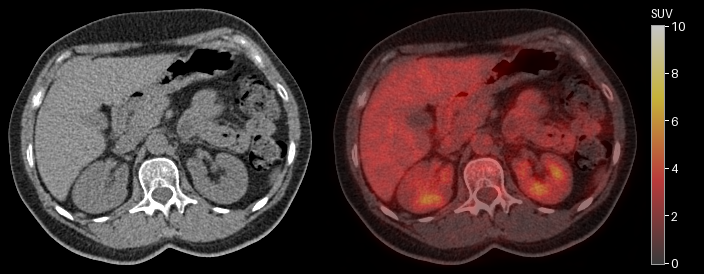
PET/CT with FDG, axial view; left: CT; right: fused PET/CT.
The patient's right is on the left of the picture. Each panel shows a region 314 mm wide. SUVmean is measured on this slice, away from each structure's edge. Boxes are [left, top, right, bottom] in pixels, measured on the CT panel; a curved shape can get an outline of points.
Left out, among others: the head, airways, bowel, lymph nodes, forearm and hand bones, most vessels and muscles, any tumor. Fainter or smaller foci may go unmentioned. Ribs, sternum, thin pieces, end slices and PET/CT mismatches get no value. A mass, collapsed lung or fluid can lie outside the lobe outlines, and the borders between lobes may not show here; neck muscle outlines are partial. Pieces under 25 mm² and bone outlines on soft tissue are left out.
Abdominal level.
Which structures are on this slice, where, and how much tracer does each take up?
Outlined structures:
- Left adrenal gland: [181, 140, 191, 144]
- Gallbladder: [85, 112, 107, 128]; SUVmean 1.3
- Left kidney: [186, 154, 247, 204]; SUVmean 3.5
- Right kidney: [74, 161, 128, 213]; SUVmean 3.3
- Liver: [34, 52, 177, 200]; SUVmean 2.8
- Pancreas: [129, 94, 170, 130]; SUVmean 2.2
- Spleen: [268, 166, 281, 184]
- Stomach: [128, 44, 236, 105]; SUVmean 1.1
- Aorta: [146, 134, 167, 154]; SUVmean 2.3
- Inferior vena cava: [115, 132, 140, 151]; SUVmean 2.5
- Left deep back muscles: [174, 206, 237, 239]; SUVmean 0.7
- Right deep back muscles: [94, 215, 162, 245]; SUVmean 0.9
- Right psoas: [134, 188, 139, 196]
- Vertebra: [131, 158, 194, 214]; SUVmean 2.6
- Right ribs: [32, 94, 39, 107] and [28, 145, 33, 167] and [57, 208, 73, 219] and [95, 217, 108, 220]
- Left ribs: [277, 85, 287, 99] and [288, 143, 294, 164] and [252, 198, 267, 210] and [214, 208, 227, 213]
On PET there is increased uptake at [206, 182, 222, 194] and [225, 165, 237, 179], in or next to the left kidney (brightest of these: peak SUV 5.6 in this picture). Increased uptake in or close to the right kidney lies at [94, 193, 115, 204]; peak SUV 5.3 in this picture.